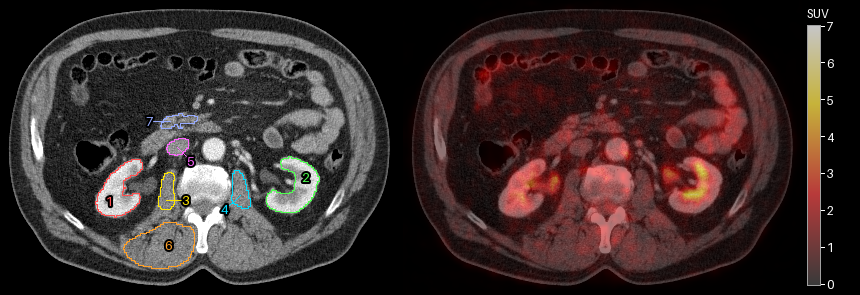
FDG PET/CT, axial view; left: CT; right: fused PET/CT.
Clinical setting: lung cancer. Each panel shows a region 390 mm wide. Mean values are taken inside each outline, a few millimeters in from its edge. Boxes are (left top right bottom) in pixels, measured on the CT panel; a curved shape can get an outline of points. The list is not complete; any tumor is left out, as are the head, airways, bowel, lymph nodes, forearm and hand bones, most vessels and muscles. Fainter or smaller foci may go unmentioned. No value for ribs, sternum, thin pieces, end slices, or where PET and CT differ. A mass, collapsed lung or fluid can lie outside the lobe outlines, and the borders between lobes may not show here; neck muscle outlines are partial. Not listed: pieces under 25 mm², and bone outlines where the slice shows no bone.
The slice passes through the abdomen.
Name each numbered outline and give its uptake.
1: right kidney, SUVmean 2.2
2: left kidney, SUVmean 2.6
3: right psoas, SUVmean 1.1
4: left psoas, SUVmean 0.9
5: inferior vena cava, SUVmean 1.1
6: right deep back muscles, SUVmean 0.9
7: pancreas
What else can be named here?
Aorta: (203 138 225 160); SUVmean 1.6
Left deep back muscles: (211 219 277 268); SUVmean 0.8
Vertebrae (parts of two levels): (181 165 230 188) and (183 207 191 217) and (214 207 225 226) and (187 213 217 252); SUVmean 1.7
Right ribs: (30 118 42 157) and (64 210 82 228)
Left rib: (328 190 343 212)
On PET there is increased uptake at (281 188 301 197) and (293 164 303 177), in or next to the left kidney (highest among them: peak SUV 5.5 in this picture).